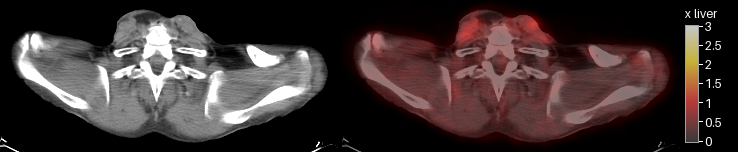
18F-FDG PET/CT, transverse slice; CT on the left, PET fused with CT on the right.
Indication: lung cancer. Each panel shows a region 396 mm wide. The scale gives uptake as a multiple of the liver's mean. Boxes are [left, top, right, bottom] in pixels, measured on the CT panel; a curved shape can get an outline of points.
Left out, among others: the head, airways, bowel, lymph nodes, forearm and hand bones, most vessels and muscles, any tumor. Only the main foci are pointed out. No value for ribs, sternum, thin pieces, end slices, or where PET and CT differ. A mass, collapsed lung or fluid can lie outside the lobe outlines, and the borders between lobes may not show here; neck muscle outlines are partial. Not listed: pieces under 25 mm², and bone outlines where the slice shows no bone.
The slice passes through the thoracic inlet.
Anatomy and uptake:
- Left deep back muscles: [160, 80, 181, 110]; mean uptake 0.3 times the liver's
- Right deep back muscles: [130, 78, 152, 112]; mean uptake 0.4 times the liver's
- Left clavicle: [247, 46, 279, 66]; mean uptake 0.2 times the liver's
- Right clavicle: [30, 34, 43, 49]
- Left scapula: outline 299,52 307,55 310,65 307,85 302,91 261,105 238,122 223,121 216,113 206,113 208,95 215,81 220,82 218,101 224,110 247,107 265,97 278,85 285,65; mean uptake 0.3 times the liver's
- Right scapula: outline 26,36 28,46 23,54 24,61 57,88 84,100 88,107 69,104 51,89 22,73 19,67 21,43 and [100, 68, 107, 98]
- Vertebrae (parts of three levels): [144, 27, 171, 44] and [143, 44, 171, 58] and outline 142,62 149,66 155,76 159,76 165,66 172,63 172,70 180,70 186,77 168,77 156,99 146,78 128,76 131,71 139,69; mean uptake 0.3 times the liver's
- Right ribs: [113, 47, 137, 56] and [112, 65, 135, 77]
- Left ribs: [176, 47, 206, 56] and [180, 66, 206, 78]